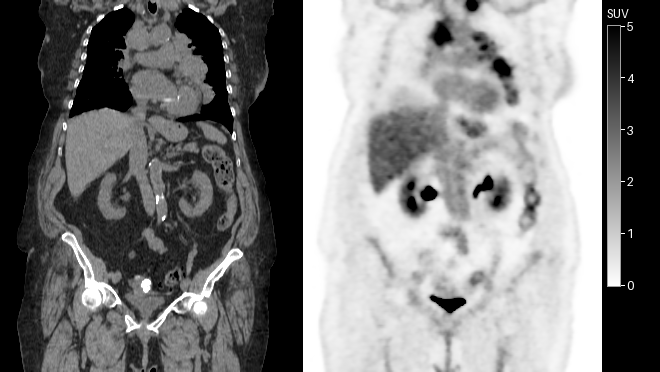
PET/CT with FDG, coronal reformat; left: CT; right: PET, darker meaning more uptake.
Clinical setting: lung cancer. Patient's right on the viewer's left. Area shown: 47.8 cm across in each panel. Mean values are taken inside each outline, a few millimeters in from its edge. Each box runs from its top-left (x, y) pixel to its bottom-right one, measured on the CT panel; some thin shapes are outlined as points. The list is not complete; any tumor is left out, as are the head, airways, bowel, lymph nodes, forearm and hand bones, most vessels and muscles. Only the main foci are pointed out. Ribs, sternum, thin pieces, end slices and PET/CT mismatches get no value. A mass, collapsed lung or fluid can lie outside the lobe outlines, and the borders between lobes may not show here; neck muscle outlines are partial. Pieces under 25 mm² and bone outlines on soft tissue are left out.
The plane lies in the middle of the trunk.
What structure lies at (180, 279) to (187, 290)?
Left external iliac or femoral vein.
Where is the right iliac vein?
At (111, 272) to (120, 283).
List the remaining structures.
Liver: (65, 107) to (132, 197); SUVmean 3.1
Right ilium, acetabulum and superior pubic ramus: outline (65, 232) (72, 233) (77, 245) (89, 263) (94, 280) (97, 283) (107, 284) (114, 291) (120, 304) (106, 306) (102, 303) (95, 290) (86, 287) (83, 268) (80, 266) (72, 247) (62, 239) (62, 235); SUVmean 1.5
Left lower lobe: outline (215, 93) (226, 93) (226, 101) (231, 116) (231, 131) (226, 125) (210, 118) (179, 120) (179, 118) (200, 114) (204, 105) (211, 103); SUVmean 0.5
Left ribs: (189, 4) to (197, 11) and (207, 16) to (212, 22) and (218, 30) to (223, 36) and (222, 42) to (226, 48) and (223, 56) to (228, 62) and (226, 70) to (230, 78) and (226, 86) to (231, 94) and (231, 107) to (234, 117) and (232, 132) to (235, 139) and (236, 160) to (239, 166)
Left gluteus minimus: (218, 263) to (239, 296); SUVmean 0.7
Pancreas: (182, 142) to (198, 153); SUVmean 1.4
Portal and splenic vein: (177, 146) to (180, 150)
Right femur: (82, 288) to (100, 308); SUVmean 0.5
Left atrium: (133, 70) to (174, 103); SUVmean 2.0
Right upper lobe: (87, 9) to (134, 59); SUVmean 0.5
Right pubic bone: (124, 314) to (139, 331)
Inferior vena cava: (128, 98) to (153, 215); SUVmean 2.2
Right iliac artery: (108, 272) to (112, 278)
Left kidney: (179, 170) to (212, 217)
Spleen: (196, 123) to (226, 143)
Stomach: (157, 121) to (188, 141); SUVmean 2.7
Left upper lobe: (176, 9) to (226, 92); SUVmean 0.6
Left hip bone: outline (231, 249) (239, 249) (241, 255) (239, 259) (232, 260) (221, 276) (214, 281) (208, 296) (198, 296) (190, 305) (189, 310) (183, 313) (178, 313) (174, 310) (168, 311) (156, 332) (147, 329) (146, 325) (158, 318) (168, 305) (180, 297) (182, 293) (200, 295) (207, 277) (222, 264); SUVmean 1.3
Right atrium: (131, 88) to (141, 99)
Left adrenal gland: (166, 149) to (179, 157)
Pulmonary artery: (137, 44) to (173, 66); SUVmean 2.2
Right iliopsoas: (82, 247) to (107, 282) and (73, 307) to (87, 327); SUVmean 0.7
Aorta: (150, 158) to (166, 217) and (150, 26) to (169, 43); SUVmean 2.2
Urinary bladder: (125, 293) to (163, 311); peak above SUV 5, the top of the scale
Left ventricle: (164, 88) to (189, 108); SUVmean 2.5
Left iliopsoas: outline (222, 253) (225, 253) (225, 259) (222, 264) (206, 277) (202, 287) (197, 292) (190, 290) (189, 281) (193, 275) (200, 268) (210, 265) and (200, 309) to (216, 331); SUVmean 0.6
Myocardium: outline (180, 82) (191, 86) (199, 98) (196, 110) (182, 117) (181, 115) (172, 115) (162, 108) (162, 105) (166, 105) (173, 109) (183, 109) (189, 104) (190, 98) (187, 93) (178, 87); SUVmean 2.0
Right gluteus medius: (56, 254) to (62, 262)
Right kidney: (97, 174) to (125, 220); SUVmean 3.9
Left femur: (193, 300) to (206, 315)
Left external iliac artery: (186, 277) to (189, 282)
Right lower lobe: (70, 79) to (131, 115); SUVmean 1.0
Right middle lobe: (82, 58) to (127, 88); SUVmean 0.7
Left gluteus medius: (237, 265) to (247, 290)
Right ribs: (113, 5) to (122, 10) and (96, 16) to (103, 22) and (87, 26) to (91, 34) and (83, 40) to (87, 45) and (81, 54) to (85, 60) and (79, 67) to (82, 73) and (74, 81) to (78, 87) and (68, 100) to (72, 108) and (63, 123) to (65, 129) and (58, 147) to (61, 153)
Right gluteus minimus: (63, 246) to (78, 280); SUVmean 0.6
On PET there is increased uptake at (170, 175) to (189, 197) and (190, 195) to (197, 206), in or next to the left kidney (brightest of these: peak above SUV 5, the top of the scale). On PET there is increased uptake at (104, 181) to (110, 189), (104, 197) to (113, 211) and (117, 186) to (133, 199), in or next to the right kidney (highest among them: peak above SUV 5, the top of the scale).
There is a focus of increased uptake in the chest, left of the midline, next to the left upper lobe (peak above SUV 5, the top of the scale), at (189, 58) to (206, 76). Focal uptake in the chest, right of the midline, next to the right upper lobe, at (129, 23) to (147, 45): peak above SUV 5, the top of the scale. Focal uptake in the lower neck or upper chest, left of the midline, at (162, 0) to (174, 10): peak above SUV 5, the top of the scale. A focus of increased uptake lies in the chest, left of the midline, at (177, 44) to (184, 50); peak above SUV 5, the top of the scale. A focus of increased uptake lies in the chest, left of the midline, at (171, 37) to (177, 39); peak SUV 4.7 in this picture.